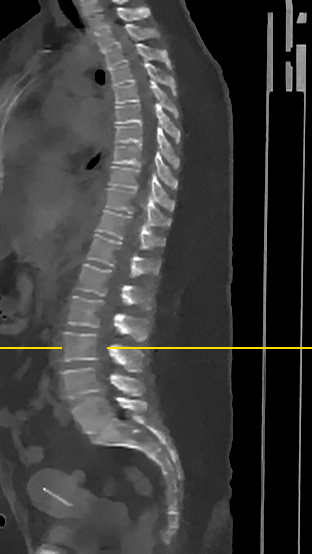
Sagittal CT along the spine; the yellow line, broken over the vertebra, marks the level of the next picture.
The line crosses the L3 vertebral body.
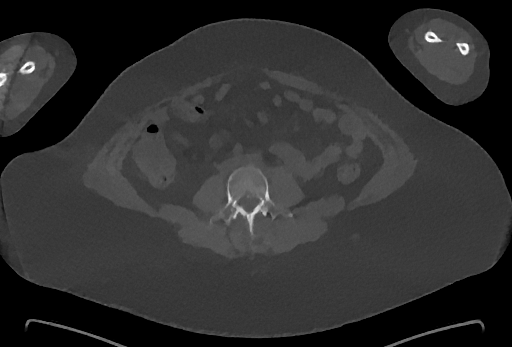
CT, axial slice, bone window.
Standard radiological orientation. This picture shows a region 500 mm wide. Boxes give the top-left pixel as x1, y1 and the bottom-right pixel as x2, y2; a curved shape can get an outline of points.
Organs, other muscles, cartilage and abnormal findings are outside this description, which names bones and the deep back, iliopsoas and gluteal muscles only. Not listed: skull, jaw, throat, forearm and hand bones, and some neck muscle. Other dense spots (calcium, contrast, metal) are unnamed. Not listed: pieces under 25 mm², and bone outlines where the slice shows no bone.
[{"structure": "L3 vertebra", "location": "outline 239,167 260,170 268,181 269,200 291,213 291,216 278,214 273,219 271,212 262,214 259,211 252,218 252,240 249,224 240,214 230,217 228,223 223,219 210,223 210,218 229,202 227,181"}, {"structure": "left deep back muscles", "location": "x1=257 y1=215 x2=322 y2=252"}, {"structure": "right deep back muscles", "location": "x1=183 y1=222 x2=248 y2=255"}, {"structure": "left psoas", "location": "x1=269 y1=168 x2=300 y2=204"}, {"structure": "right psoas", "location": "x1=195 y1=173 x2=223 y2=210"}]